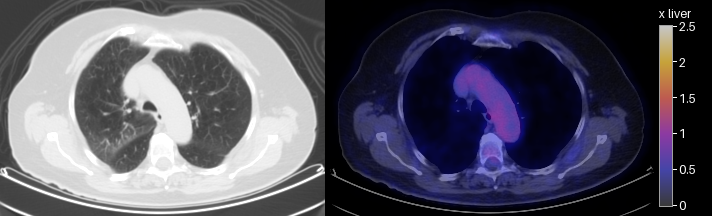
18F-FDG PET/CT, axial slice (lung window); CT on the left, PET fused with CT on the right.
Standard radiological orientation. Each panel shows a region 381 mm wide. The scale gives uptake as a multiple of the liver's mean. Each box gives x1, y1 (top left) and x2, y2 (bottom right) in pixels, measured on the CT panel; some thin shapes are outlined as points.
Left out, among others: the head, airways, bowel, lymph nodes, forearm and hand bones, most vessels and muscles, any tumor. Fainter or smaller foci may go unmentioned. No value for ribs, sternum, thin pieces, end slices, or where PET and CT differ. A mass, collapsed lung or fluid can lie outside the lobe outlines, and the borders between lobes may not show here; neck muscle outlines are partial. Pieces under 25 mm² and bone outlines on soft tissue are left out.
Thoracic level.
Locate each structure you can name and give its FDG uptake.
Structures:
- Left lower lobe: x1=178 y1=143 x2=225 y2=167; mean uptake 0.2 times the liver's
- Right lower lobe: x1=104 y1=131 x2=152 y2=173; mean uptake 0.2 times the liver's
- Left upper lobe: x1=152 y1=43 x2=251 y2=153; mean uptake 0.1 times the liver's
- Right upper lobe: x1=74 y1=37 x2=156 y2=161; mean uptake 0.2 times the liver's
- Aorta: x1=141 y1=67 x2=191 y2=142; mean uptake 0.7 times the liver's
- Left deep back muscles: x1=169 y1=173 x2=191 y2=186; mean uptake 0.3 times the liver's
- Right deep back muscles: x1=136 y1=174 x2=161 y2=188; mean uptake 0.3 times the liver's
- Left scapula: x1=230 y1=135 x2=277 y2=177
- Right scapula: x1=48 y1=132 x2=91 y2=174
- Sternum: x1=146 y1=31 x2=178 y2=46
- Vertebrae (parts of two levels): x1=155 y1=134 x2=170 y2=142 and x1=150 y1=140 x2=173 y2=164 and x1=137 y1=166 x2=188 y2=179; mean uptake 0.7 times the liver's
- Right ribs: x1=104 y1=33 x2=117 y2=43 and x1=69 y1=94 x2=74 y2=120 and x1=85 y1=150 x2=96 y2=164 and x1=111 y1=173 x2=129 y2=180
- Left ribs: x1=216 y1=46 x2=231 y2=60 and x1=245 y1=73 x2=255 y2=95 and x1=246 y1=117 x2=255 y2=139 and x1=200 y1=164 x2=226 y2=174